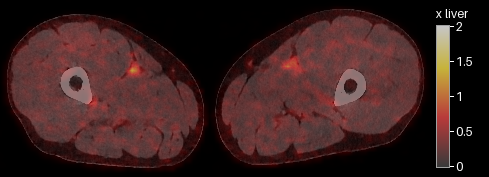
18F-FDG PET/CT, axial view; fused image.
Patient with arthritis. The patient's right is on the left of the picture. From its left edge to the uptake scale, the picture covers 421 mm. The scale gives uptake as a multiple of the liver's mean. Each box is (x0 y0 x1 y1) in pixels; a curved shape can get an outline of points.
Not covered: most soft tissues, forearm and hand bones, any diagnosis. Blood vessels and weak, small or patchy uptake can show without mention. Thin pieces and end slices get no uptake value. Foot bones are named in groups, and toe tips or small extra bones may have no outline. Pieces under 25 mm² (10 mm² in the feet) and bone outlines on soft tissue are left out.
The slice passes through the thighs.
Outlined structures:
- Left femur: (335 67 366 105); mean uptake 0.1 times the liver's
- Right femur: (60 66 91 103); mean uptake 0.2 times the liver's